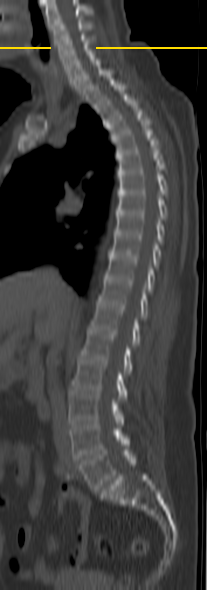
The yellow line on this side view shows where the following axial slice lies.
Level: C4.
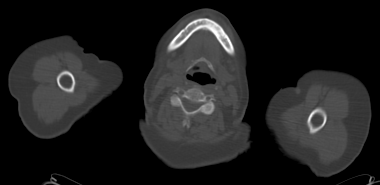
Transverse CT slice, bone window.
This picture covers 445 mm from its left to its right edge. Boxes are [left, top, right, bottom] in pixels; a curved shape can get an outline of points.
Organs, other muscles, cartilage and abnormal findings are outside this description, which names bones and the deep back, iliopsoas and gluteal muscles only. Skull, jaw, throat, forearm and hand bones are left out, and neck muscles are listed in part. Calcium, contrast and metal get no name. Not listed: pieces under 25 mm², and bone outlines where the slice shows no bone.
[{"structure": "C4 vertebra", "location": "[174, 88, 213, 111]"}, {"structure": "part of C5", "location": "outline 174,95 180,99 182,106 188,112 195,111 203,105 206,105 204,110 211,112 208,114 202,111 197,112 189,117 189,126 183,125 184,112 180,106 172,105 171,103 171,97"}, {"structure": "left humerus", "location": "[307, 107, 326, 134]"}, {"structure": "right humerus", "location": "[57, 70, 75, 93]"}]